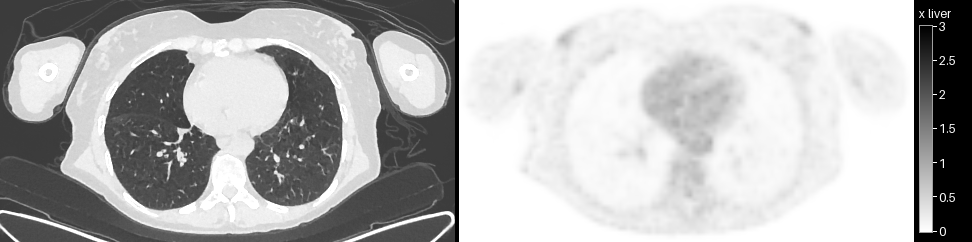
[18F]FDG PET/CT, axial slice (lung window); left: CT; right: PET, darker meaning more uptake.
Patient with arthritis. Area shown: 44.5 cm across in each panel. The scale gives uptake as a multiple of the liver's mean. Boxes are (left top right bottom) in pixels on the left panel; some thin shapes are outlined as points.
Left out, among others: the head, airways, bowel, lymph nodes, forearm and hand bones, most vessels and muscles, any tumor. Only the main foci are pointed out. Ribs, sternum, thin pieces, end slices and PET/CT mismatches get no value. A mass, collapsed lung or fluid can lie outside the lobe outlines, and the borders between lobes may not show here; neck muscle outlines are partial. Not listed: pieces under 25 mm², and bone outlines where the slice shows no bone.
The slice passes through the chest.
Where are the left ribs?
At (283 41 309 55) and (329 72 340 86) and (340 104 346 122) and (341 139 346 160) and (314 180 337 205) and (267 203 290 212).
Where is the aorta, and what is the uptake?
At (231 134 253 154); mean uptake 0.8 times the liver's.
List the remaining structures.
Right ribs: (132 46 160 66) and (106 81 117 100) and (98 115 105 134) and (106 150 111 174) and (123 192 156 215) and (177 203 196 213)
Right ventricle: (201 56 260 98); mean uptake 0.7 times the liver's
Right lower lobe: (104 115 218 210); mean uptake 0.1 times the liver's
Left lower lobe: (247 82 343 205); mean uptake 0.1 times the liver's
Myocardium: outline 260,63 279,67 288,84 285,109 268,128 255,128 253,123 265,121 278,108 281,83 276,72 268,68 258,69 229,105 226,102 227,93 235,81 250,67
Right middle lobe: (105 49 194 122); mean uptake 0.1 times the liver's
Left humerus: (400 63 418 81); mean uptake 0.2 times the liver's
Left atrium: (210 109 251 131); mean uptake 0.7 times the liver's
Left deep back muscles: (237 204 277 223); mean uptake 0.3 times the liver's
Left upper lobe: (257 45 330 99); mean uptake 0.1 times the liver's
Sternum: (215 42 227 55)
Left ventricle: (230 69 280 123); mean uptake 0.7 times the liver's
Right humerus: (38 62 57 81); mean uptake 0.2 times the liver's
Right atrium: (181 81 223 125); mean uptake 0.8 times the liver's
Vertebrae (parts of two levels): (201 154 258 210) and (228 206 233 222); mean uptake 0.6 times the liver's
Right deep back muscles: (189 206 228 222); mean uptake 0.3 times the liver's